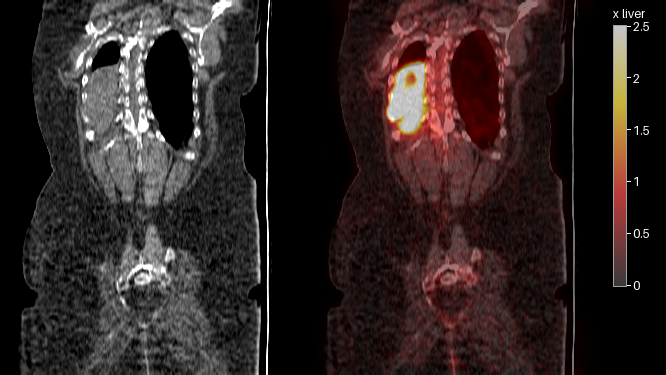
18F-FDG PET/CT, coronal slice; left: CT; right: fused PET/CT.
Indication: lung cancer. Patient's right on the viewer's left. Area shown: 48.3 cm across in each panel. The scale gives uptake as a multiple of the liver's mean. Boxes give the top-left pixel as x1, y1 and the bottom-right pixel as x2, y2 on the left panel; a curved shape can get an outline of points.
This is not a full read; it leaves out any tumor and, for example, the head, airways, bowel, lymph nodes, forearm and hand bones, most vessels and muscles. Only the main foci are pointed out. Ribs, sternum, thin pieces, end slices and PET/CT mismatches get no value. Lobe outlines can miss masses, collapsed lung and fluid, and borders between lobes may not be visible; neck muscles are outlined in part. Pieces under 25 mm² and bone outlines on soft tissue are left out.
The plane lies in the back part of the trunk.
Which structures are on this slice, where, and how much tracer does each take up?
[{"structure": "left lower lobe", "location": "x1=145 y1=31 x2=192 y2=140", "uptake": "mean uptake 0.3 times the liver's"}, {"structure": "right lower lobe", "location": "x1=92 y1=56 x2=99 y2=68 and x1=114 y1=50 x2=119 y2=61"}, {"structure": "left upper lobe", "location": "outline 171,31 177,31 177,33 179,34 180,40 186,47 187,58 185,53 181,52 176,37 173,33 171,33"}, {"structure": "right upper lobe", "location": "x1=97 y1=44 x2=118 y2=61"}, {"structure": "left deep back muscles", "location": "x1=143 y1=137 x2=184 y2=205 and x1=144 y1=234 x2=161 y2=261 and x1=143 y1=12 x2=160 y2=36", "uptake": "mean uptake 0.3 times the liver's"}, {"structure": "right deep back muscles", "location": "x1=95 y1=137 x2=135 y2=199 and x1=121 y1=16 x2=138 y2=36 and x1=120 y1=247 x2=136 y2=274", "uptake": "mean uptake 0.3 times the liver's"}, {"structure": "left gluteus maximus", "location": "x1=158 y1=256 x2=224 y2=374", "uptake": "mean uptake 0.2 times the liver's"}, {"structure": "right gluteus maximus", "location": "x1=79 y1=266 x2=131 y2=374", "uptake": "mean uptake 0.2 times the liver's"}, {"structure": "left ilium", "location": "x1=165 y1=247 x2=173 y2=261"}, {"structure": "sacrum", "location": "outline 140,256 144,266 147,265 147,262 152,269 163,266 165,274 170,278 168,283 161,283 157,277 151,277 148,283 135,283 133,277 128,277 125,290 117,290 117,278 120,278 121,275 122,278 125,278 131,269 138,266 and x1=121 y1=297 x2=124 y2=302", "uptake": "mean uptake 0.4 times the liver's"}, {"structure": "left scapula", "location": "outline 222,0 225,0 229,5 226,6 224,11 220,12 220,15 213,19 209,27 204,31 200,44 204,61 203,65 199,65 199,34 192,33 188,25 191,28 201,28 202,25 209,25 214,6 216,3 221,3"}, {"structure": "right scapula", "location": "outline 108,22 109,24 104,33 97,34 96,40 86,50 77,68 79,56 89,46 92,40 92,37 86,30 86,25 93,25 96,31 102,31"}, {"structure": "vertebrae (parts of 10 levels)", "location": "x1=140 y1=22 x2=141 y2=27 and x1=152 y1=28 x2=157 y2=33 and x1=133 y1=31 x2=145 y2=40 and x1=122 y1=37 x2=135 y2=49 and x1=139 y1=41 x2=146 y2=49 and x1=125 y1=50 x2=129 y2=65 and x1=137 y1=53 x2=140 y2=68 and x1=124 y1=69 x2=128 y2=80 and x1=135 y1=69 x2=139 y2=80 and x1=124 y1=81 x2=129 y2=93 and x1=136 y1=81 x2=139 y2=90 and x1=125 y1=97 x2=128 y2=105 and x1=139 y1=97 x2=141 y2=105 and x1=122 y1=109 x2=135 y2=133 and x1=138 y1=109 x2=148 y2=130 and x1=147 y1=131 x2=154 y2=136 and x1=137 y1=137 x2=141 y2=149 and x1=137 y1=156 x2=141 y2=168"}, {"structure": "right ribs", "location": "x1=95 y1=34 x2=121 y2=49 and x1=120 y1=47 x2=124 y2=55 and x1=86 y1=59 x2=91 y2=68 and x1=119 y1=62 x2=123 y2=71 and x1=83 y1=75 x2=86 y2=86 and x1=119 y1=81 x2=121 y2=86 and x1=82 y1=91 x2=85 y2=102 and x1=119 y1=94 x2=122 y2=102 and x1=81 y1=112 x2=89 y2=121 and x1=117 y1=112 x2=122 y2=118 and x1=86 y1=131 x2=92 y2=140 and x1=106 y1=141 x2=113 y2=146"}, {"structure": "left ribs", "location": "x1=160 y1=28 x2=168 y2=33 and x1=183 y1=31 x2=192 y2=43 and x1=150 y1=41 x2=153 y2=46 and x1=190 y1=50 x2=195 y2=55 and x1=143 y1=53 x2=145 y2=58 and x1=192 y1=66 x2=197 y2=71 and x1=141 y1=66 x2=142 y2=71 and x1=193 y1=78 x2=197 y2=86 and x1=140 y1=78 x2=143 y2=86 and x1=193 y1=94 x2=196 y2=102 and x1=143 y1=94 x2=146 y2=102 and x1=194 y1=109 x2=198 y2=118 and x1=147 y1=109 x2=152 y2=118 and x1=194 y1=128 x2=199 y2=136 and x1=157 y1=131 x2=163 y2=140 and x1=187 y1=153 x2=194 y2=158"}]
Increased uptake in the chest, right of the midline covers x1=81 y1=62 x2=121 y2=133 (peak above 2.5 times the liver's mean, the top of the scale).